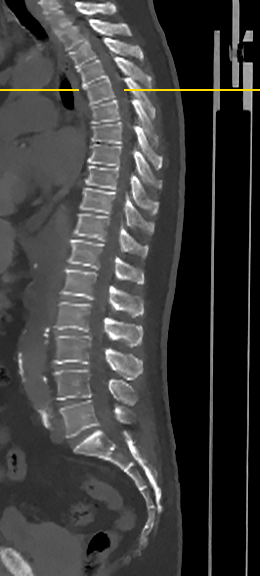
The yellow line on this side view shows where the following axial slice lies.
The slice is at T5.
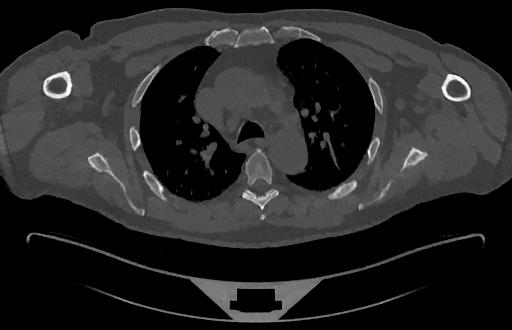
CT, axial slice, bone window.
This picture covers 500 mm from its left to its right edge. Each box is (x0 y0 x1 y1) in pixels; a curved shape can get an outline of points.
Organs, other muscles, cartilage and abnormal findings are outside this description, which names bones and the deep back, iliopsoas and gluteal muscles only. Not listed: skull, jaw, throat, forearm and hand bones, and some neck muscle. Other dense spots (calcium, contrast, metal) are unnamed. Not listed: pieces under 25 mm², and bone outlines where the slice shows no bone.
[{"structure": "T5 vertebra", "location": "(245 151 272 184) and (242 191 278 210)"}, {"structure": "left 2nd rib", "location": "(294 26 319 39)"}, {"structure": "left 3rd rib", "location": "(368 76 382 112)"}, {"structure": "left 4th rib", "location": "(368 136 379 162)"}, {"structure": "left 5th rib", "location": "(331 180 357 198)"}, {"structure": "right 3rd rib", "location": "(132 63 162 104)"}, {"structure": "right 4th rib", "location": "(129 125 139 149)"}, {"structure": "right 5th rib", "location": "(143 170 163 198)"}, {"structure": "sternum", "location": "(233 27 273 47)"}, {"structure": "left humerus", "location": "(442 73 470 101)"}, {"structure": "right humerus", "location": "(41 70 71 98)"}, {"structure": "left scapula", "location": "outline 411,148 424,151 426,158 417,166 405,169 394,183 390,184 381,200 361,207 361,204 374,199 388,182 399,174"}, {"structure": "right scapula", "location": "outline 95,153 103,156 115,177 125,187 131,203 143,210 142,215 130,207 119,184 109,175 98,174 90,167 87,159"}, {"structure": "left deep back muscles", "location": "(268 197 303 218)"}, {"structure": "right deep back muscles", "location": "(221 202 257 221)"}]